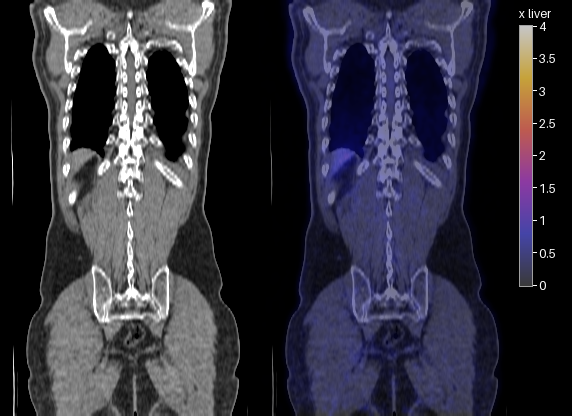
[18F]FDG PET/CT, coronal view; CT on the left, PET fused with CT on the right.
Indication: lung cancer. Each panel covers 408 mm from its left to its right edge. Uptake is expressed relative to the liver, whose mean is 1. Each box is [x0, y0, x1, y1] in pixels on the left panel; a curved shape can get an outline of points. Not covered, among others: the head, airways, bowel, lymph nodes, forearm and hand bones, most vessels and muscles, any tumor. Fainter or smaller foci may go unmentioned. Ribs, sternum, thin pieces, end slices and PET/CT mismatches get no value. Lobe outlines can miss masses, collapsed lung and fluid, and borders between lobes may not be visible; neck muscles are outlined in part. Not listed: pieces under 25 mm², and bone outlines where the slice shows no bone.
The plane lies in the back part of the trunk.
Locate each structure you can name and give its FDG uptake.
The liver is at [73, 150, 92, 171]. Left lower lobe [147, 50, 187, 155]: mean uptake 0.3 times the liver's. The right lower lobe is at [70, 53, 115, 155], mean uptake 0.3 times the liver's. Right upper lobe at [83, 47, 106, 65]. Left deep back muscles, [133, 166, 179, 290] and [133, 16, 150, 43], mean uptake 0.3 times the liver's. Right deep back muscles, [85, 172, 126, 290] and [106, 19, 125, 40], mean uptake 0.3 times the liver's. Left gluteus maximus [149, 278, 214, 415]: mean uptake 0.3 times the liver's. Right gluteus maximus, [48, 282, 116, 415], mean uptake 0.3 times the liver's. Right gluteus medius at [84, 272, 91, 293]. The left ilium is at [152, 266, 168, 318], mean uptake 0.3 times the liver's. Right ilium, [92, 266, 111, 321], mean uptake 0.3 times the liver's. Sacrum [105, 278, 160, 321]: mean uptake 0.3 times the liver's. Left scapula at outline 203,3 212,3 212,8 208,18 203,19 201,24 195,28 193,34 195,74 191,77 188,71 188,66 193,58 191,31 189,30 186,33 185,30 179,30 178,33 175,33 169,25 178,25 179,28 181,25 193,25 194,22 201,18. Right scapula, outline 45,9 52,9 60,27 67,28 68,31 73,31 74,28 84,28 87,25 83,37 81,37 80,33 71,33 68,38 67,49 69,50 69,55 67,56 67,62 71,63 69,74 67,74 64,65 64,38 60,31 52,27 48,19 45,18, mean uptake 0.4 times the liver's. Vertebrae (parts of 16 levels) [127, 13, 132, 18] and [127, 25, 131, 37] and [108, 31, 114, 40] and [119, 38, 137, 46] and [131, 44, 144, 55] and [117, 47, 126, 55] and [122, 56, 125, 68] and [135, 56, 138, 68] and [122, 72, 126, 83] and [136, 72, 138, 80] and [122, 88, 126, 96] and [136, 88, 140, 96] and [122, 100, 126, 112] and [136, 100, 142, 115] and [119, 116, 128, 133] and [133, 116, 146, 137] and [116, 131, 146, 155] and [114, 150, 146, 177] and [118, 169, 124, 180] and [138, 169, 142, 180] and [124, 178, 136, 196] and [117, 191, 121, 196] and [127, 200, 132, 215] and [127, 222, 132, 240] and [127, 241, 132, 259] and [127, 260, 132, 274]: mean uptake 0.4 times the liver's. The right ribs are at [108, 44, 116, 52] and [75, 50, 85, 58] and [116, 59, 120, 68] and [71, 69, 78, 77] and [117, 72, 121, 80] and [67, 84, 74, 93] and [117, 88, 121, 93] and [65, 100, 71, 112] and [116, 100, 120, 108] and [113, 116, 118, 124] and [63, 119, 67, 130] and [106, 134, 114, 143] and [63, 138, 68, 152] and [98, 160, 108, 174] and [63, 163, 68, 177] and [69, 191, 74, 202]. The left ribs are at [146, 41, 181, 52] and [141, 56, 146, 65] and [177, 59, 187, 68] and [140, 72, 145, 80] and [185, 78, 192, 87] and [141, 84, 147, 93] and [189, 97, 195, 108] and [143, 100, 149, 108] and [191, 113, 196, 124] and [145, 113, 151, 121] and [189, 134, 195, 146] and [148, 138, 161, 146] and [185, 153, 191, 168] and outline 156,160 158,163 162,163 163,166 166,166 167,169 170,169 170,171 179,178 181,187 172,184 172,181 169,180 168,177 165,177 163,172 157,168.